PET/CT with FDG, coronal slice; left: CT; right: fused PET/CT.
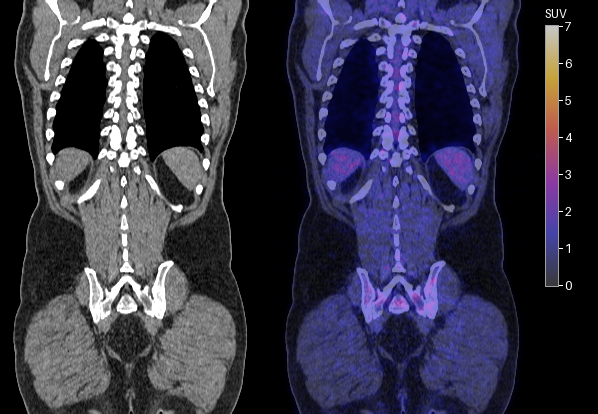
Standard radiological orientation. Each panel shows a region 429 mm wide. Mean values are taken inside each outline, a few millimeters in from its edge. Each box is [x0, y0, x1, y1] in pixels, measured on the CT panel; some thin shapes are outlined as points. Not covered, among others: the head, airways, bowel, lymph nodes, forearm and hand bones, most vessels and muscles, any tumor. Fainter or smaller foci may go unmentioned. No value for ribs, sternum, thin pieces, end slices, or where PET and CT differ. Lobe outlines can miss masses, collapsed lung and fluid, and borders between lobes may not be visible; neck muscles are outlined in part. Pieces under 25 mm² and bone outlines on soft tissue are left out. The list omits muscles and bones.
The plane lies in the back part of the trunk.
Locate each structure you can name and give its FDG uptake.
Liver, [56, 148, 88, 181], SUVmean 1.8. Left lower lobe [143, 34, 202, 160]: SUVmean 0.4, well below the liver. The right lower lobe is at [52, 45, 105, 156], SUVmean 0.5, well below the liver. Right upper lobe at [84, 41, 96, 46]. Spleen [162, 148, 201, 188]: SUVmean 1.9, similar to the liver.